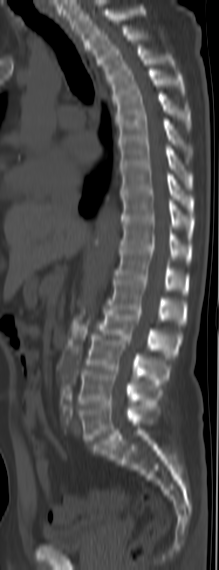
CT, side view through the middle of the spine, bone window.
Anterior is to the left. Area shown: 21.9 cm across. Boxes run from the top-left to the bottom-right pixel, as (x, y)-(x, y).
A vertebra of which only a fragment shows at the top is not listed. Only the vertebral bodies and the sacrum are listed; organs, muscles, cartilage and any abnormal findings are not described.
Vertebral bodies, top to bottom:
T1: (66, 4)-(83, 21)
T2: (76, 20)-(96, 41)
T3: (93, 38)-(113, 56)
T4: (103, 54)-(124, 76)
T5: (112, 75)-(135, 95)
T6: (117, 95)-(143, 119)
T7: (119, 118)-(148, 139)
T8: (121, 143)-(149, 164)
T9: (123, 168)-(151, 189)
T10: (123, 195)-(154, 219)
T11: (123, 225)-(154, 249)
T12: (118, 255)-(149, 279)
L1: (112, 280)-(143, 309)
L2: (101, 310)-(138, 336)
L3: (88, 339)-(124, 369)
L4: (80, 370)-(114, 401)
L5: (81, 405)-(111, 439)
Sacrum and coccyx: (94, 430)-(191, 559)